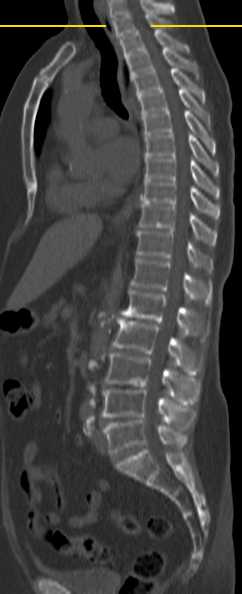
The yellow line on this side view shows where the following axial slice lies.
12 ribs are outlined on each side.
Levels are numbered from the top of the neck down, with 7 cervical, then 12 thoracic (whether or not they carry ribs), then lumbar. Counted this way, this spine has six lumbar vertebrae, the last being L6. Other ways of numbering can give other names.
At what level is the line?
Level: T2.
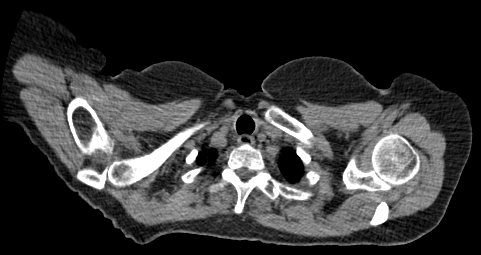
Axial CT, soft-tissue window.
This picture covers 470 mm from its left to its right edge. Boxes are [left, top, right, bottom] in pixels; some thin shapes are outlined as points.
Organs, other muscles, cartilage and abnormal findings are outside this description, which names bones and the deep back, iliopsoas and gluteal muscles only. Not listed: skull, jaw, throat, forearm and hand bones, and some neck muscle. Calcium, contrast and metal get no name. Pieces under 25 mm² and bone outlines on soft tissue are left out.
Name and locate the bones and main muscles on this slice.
| Structure | Location |
|---|---|
| T2 vertebra | [223, 144, 263, 211] |
| part of T3 | [255, 174, 277, 197] and [212, 184, 222, 188] |
| left 1st rib | [297, 149, 310, 163] |
| left 2nd rib | [308, 172, 317, 183] |
| left 3rd rib | outline 266,173 282,186 287,186 304,194 310,194 310,196 303,199 284,196 273,182 266,177 |
| right 1st rib | [186, 150, 197, 162] |
| right 2nd rib | [182, 169, 200, 182] |
| left clavicle | [267, 108, 313, 147] |
| right clavicle | outline 201,124 146,175 124,183 114,183 109,179 109,169 114,162 148,156 178,134 |
| left humerus | [372, 134, 419, 185] |
| right humerus | [67, 97, 112, 158] |
| left scapula | [344, 159, 392, 191] and [371, 202, 388, 224] |
| right scapula | [79, 156, 113, 189] |
| left deep back muscles | [248, 192, 274, 216] |
| right deep back muscles | [208, 186, 236, 210] |